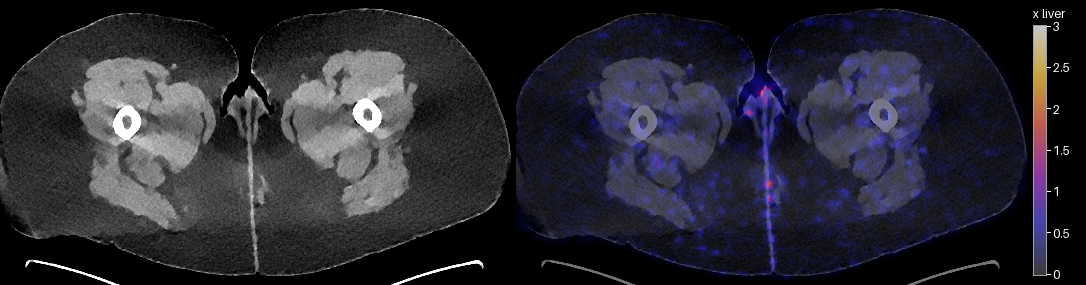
FDG PET/CT, axial view; CT on the left, PET fused with CT on the right.
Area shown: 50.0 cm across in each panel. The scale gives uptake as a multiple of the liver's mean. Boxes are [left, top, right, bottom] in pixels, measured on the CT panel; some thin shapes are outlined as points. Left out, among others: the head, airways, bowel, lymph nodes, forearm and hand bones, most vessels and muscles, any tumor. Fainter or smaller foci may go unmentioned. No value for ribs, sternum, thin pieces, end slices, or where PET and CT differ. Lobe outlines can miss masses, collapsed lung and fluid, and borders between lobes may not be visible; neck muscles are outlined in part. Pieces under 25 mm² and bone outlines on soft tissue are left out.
Level of the upper thighs, below the pelvic bones.
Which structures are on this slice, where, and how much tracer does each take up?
| Structure | Location | Uptake |
|---|---|---|
| left gluteus maximus | [351, 149, 402, 210] | mean uptake 0.2 times the liver's |
| right gluteus maximus | [95, 160, 171, 218] | mean uptake 0.2 times the liver's |
| left femur | [353, 96, 381, 130] | mean uptake 0.2 times the liver's |
| right femur | [113, 104, 140, 140] | mean uptake 0.2 times the liver's |